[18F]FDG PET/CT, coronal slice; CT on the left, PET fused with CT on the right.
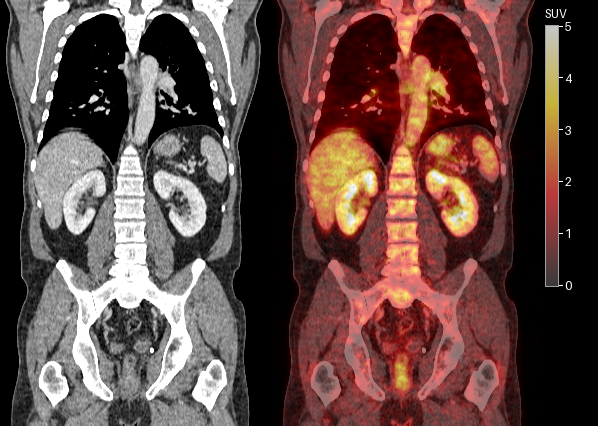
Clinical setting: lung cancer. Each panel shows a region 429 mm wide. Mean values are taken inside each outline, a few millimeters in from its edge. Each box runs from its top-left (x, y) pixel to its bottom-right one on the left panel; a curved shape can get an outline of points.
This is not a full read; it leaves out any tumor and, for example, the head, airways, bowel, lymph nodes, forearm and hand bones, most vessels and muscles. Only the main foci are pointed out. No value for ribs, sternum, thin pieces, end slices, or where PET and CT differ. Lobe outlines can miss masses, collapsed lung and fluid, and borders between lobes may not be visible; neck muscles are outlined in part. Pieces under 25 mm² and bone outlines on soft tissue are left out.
The plane lies in the back part of the trunk.
The right adrenal is at (101, 163) to (104, 166). Left kidney (153, 169) to (205, 235): mean SUV 3.5, above the liver. Right kidney, (63, 169) to (104, 234), mean SUV 3.8, above the liver. The liver is at (34, 133) to (102, 228), mean SUV 2.9. Lower lobe of the left lung, (148, 90) to (222, 145) and (161, 101) to (163, 104), mean SUV 1.0, well below the liver. The lower lobe of the right lung is at (38, 77) to (127, 162), mean SUV 1.0, well below the liver. The upper lobe of the left lung is at (139, 15) to (210, 91), mean SUV 0.8, well below the liver. Upper lobe of the right lung, (53, 15) to (126, 95), mean SUV 0.7, well below the liver. Spleen, (200, 135) to (225, 183) and (165, 160) to (175, 164), mean SUV 2.5, similar to the liver. The stomach with its contents is at (154, 135) to (179, 155), mean SUV 3.5, above the liver. The aorta is at (134, 56) to (157, 142), mean SUV 2.6, similar to the liver. Portal or splenic vein at (190, 160) to (195, 164). Pulmonary artery at (161, 79) to (172, 91). Right gluteus maximus: (28, 334) to (33, 348). Left gluteus medius, (190, 268) to (233, 357), mean SUV 0.8. The right gluteus medius is at (34, 268) to (69, 367), mean SUV 0.8. Left gluteus minimus (189, 321) to (207, 356): mean SUV 0.9. Right gluteus minimus, (53, 317) to (75, 359), mean SUV 0.9. The left psoas muscle is at (145, 188) to (171, 273), mean SUV 0.9. The left iliopsoas muscle is at (169, 272) to (186, 288). The right psoas muscle is at (88, 191) to (113, 271), mean SUV 0.8. Right iliopsoas muscle: (73, 266) to (89, 284). The left iliac bone, acetabulum and ischium are at outline (197, 257) (203, 261) (204, 265) (199, 277) (189, 289) (182, 306) (184, 327) (191, 343) (191, 350) (183, 365) (168, 384) (161, 387) (152, 399) (147, 399) (145, 392) (149, 385) (157, 380) (161, 372) (164, 349) (171, 335) (172, 327) (162, 311) (166, 299) (165, 295) (167, 293) (179, 295) (186, 288) (190, 280) (190, 266), mean SUV 1.1. The right pelvic bone is at outline (59, 259) (66, 261) (77, 286) (81, 289) (86, 289) (91, 295) (95, 310) (95, 320) (87, 328) (87, 335) (94, 347) (95, 357) (97, 358) (97, 374) (104, 386) (111, 392) (109, 401) (100, 399) (85, 386) (82, 380) (82, 370) (73, 356) (73, 345) (78, 333) (79, 304) (56, 265), mean SUV 1.2. Sacrum (92, 278) to (164, 314): mean SUV 1.9. The left femur is at (192, 360) to (225, 410) and (186, 355) to (189, 359), mean SUV 0.7. Right femur, (38, 362) to (67, 406), mean SUV 0.6. Left humerus, (214, 0) to (232, 7), mean SUV 0.4. The left scapula is at outline (192, 0) (213, 0) (219, 8) (226, 8) (222, 21) (222, 31) (229, 56) (229, 76) (235, 99) (233, 104) (231, 102) (231, 88) (228, 83) (228, 71) (221, 41) (206, 13) (197, 10), mean SUV 1.3. Right scapula outline (45, 0) (67, 0) (68, 7) (51, 20) (47, 26) (37, 68) (35, 98) (34, 102) (31, 102) (31, 94) (35, 85) (37, 58) (43, 35) (42, 13): mean SUV 1.1. The vertebrae (parts of 12 levels) are at (122, 0) to (128, 1) and (142, 0) to (148, 1) and (109, 0) to (130, 10) and (141, 0) to (160, 10) and (121, 11) to (148, 29) and (126, 30) to (140, 44) and (128, 45) to (138, 55) and (123, 145) to (136, 153) and (118, 158) to (142, 174) and (115, 176) to (144, 194) and (115, 199) to (144, 217) and (115, 221) to (144, 241) and (115, 244) to (144, 262) and (109, 263) to (147, 280), mean SUV 2.6. Right ribs: outline (112, 8) (117, 9) (119, 16) (108, 14) (107, 12) (100, 12) (99, 14) (95, 14) (94, 16) (86, 18) (80, 22) (82, 15) (85, 13) (97, 13) (98, 11) (106, 11) (107, 9) and (65, 24) to (73, 33) and (59, 38) to (64, 46) and (54, 53) to (60, 63) and (51, 71) to (56, 80) and (46, 92) to (52, 100) and (42, 109) to (48, 121) and (37, 131) to (42, 142) and (31, 160) to (34, 170) and (37, 199) to (39, 205). The left ribs are at (148, 11) to (161, 18) and (169, 13) to (187, 22) and (190, 26) to (197, 35) and (197, 43) to (204, 53) and (206, 62) to (211, 72) and (211, 81) to (216, 91) and (213, 98) to (219, 110) and (218, 116) to (224, 127) and (223, 135) to (228, 147) and (229, 163) to (232, 174) and (222, 205) to (224, 209).
Increased uptake in or close to the left kidney lies at (159, 171) to (172, 183), (178, 212) to (193, 222) and (187, 191) to (192, 204); brightest of these: peak above the display maximum of SUV 5. Increased uptake in or close to the right kidney lies at (73, 184) to (83, 198), (74, 214) to (82, 224) and (92, 173) to (100, 187); highest among them: peak above the display maximum of SUV 5.